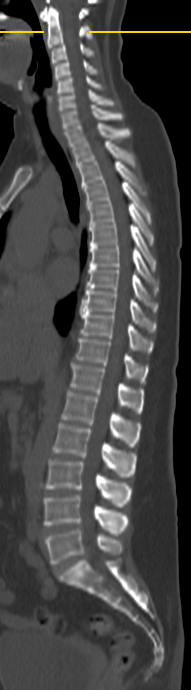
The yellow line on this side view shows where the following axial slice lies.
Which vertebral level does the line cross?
The line runs through the body of C2.
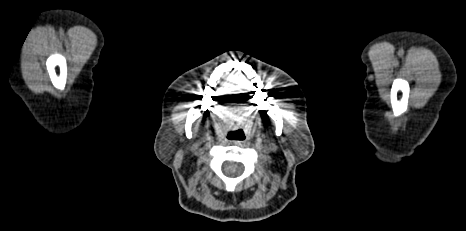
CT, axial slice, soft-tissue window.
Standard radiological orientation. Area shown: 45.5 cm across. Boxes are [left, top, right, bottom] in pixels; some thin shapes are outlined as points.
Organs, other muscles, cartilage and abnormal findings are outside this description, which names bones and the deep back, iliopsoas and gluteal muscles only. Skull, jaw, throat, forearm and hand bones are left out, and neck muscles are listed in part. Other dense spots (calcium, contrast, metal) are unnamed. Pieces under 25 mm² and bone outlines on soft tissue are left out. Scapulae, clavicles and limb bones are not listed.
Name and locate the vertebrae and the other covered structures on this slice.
[{"structure": "C2", "location": "[210, 146, 256, 190]"}]